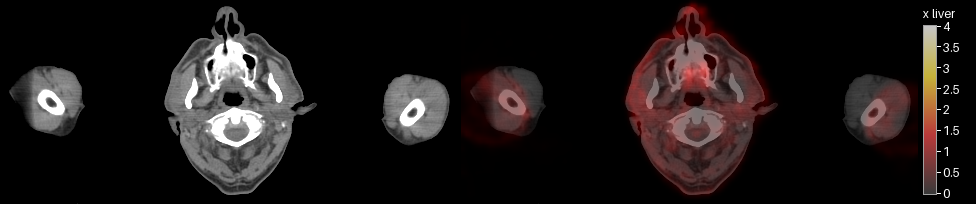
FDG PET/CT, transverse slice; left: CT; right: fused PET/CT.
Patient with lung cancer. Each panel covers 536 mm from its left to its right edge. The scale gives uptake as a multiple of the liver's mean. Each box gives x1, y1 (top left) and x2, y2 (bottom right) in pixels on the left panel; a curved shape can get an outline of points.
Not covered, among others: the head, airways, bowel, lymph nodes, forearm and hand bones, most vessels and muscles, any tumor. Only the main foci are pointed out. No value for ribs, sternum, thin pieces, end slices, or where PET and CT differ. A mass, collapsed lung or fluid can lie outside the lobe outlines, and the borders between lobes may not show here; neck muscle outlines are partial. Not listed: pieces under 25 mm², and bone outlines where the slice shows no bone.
Level of the upper cervical spine.
[{"structure": "left humerus", "location": "x1=401 y1=98 x2=425 y2=125", "uptake": "mean uptake 0.5 times the liver's"}, {"structure": "right humerus", "location": "x1=37 y1=89 x2=63 y2=114", "uptake": "mean uptake 0.5 times the liver's"}, {"structure": "cervical vertebrae (parts of two levels)", "location": "x1=208 y1=109 x2=260 y2=146 and x1=231 y1=114 x2=239 y2=123"}]